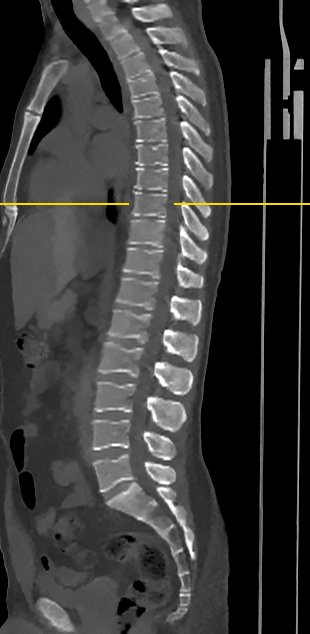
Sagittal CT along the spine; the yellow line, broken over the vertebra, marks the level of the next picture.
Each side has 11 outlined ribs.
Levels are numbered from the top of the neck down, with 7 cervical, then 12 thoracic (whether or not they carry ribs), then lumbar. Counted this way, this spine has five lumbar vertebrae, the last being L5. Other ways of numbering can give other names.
The slice is at T9.
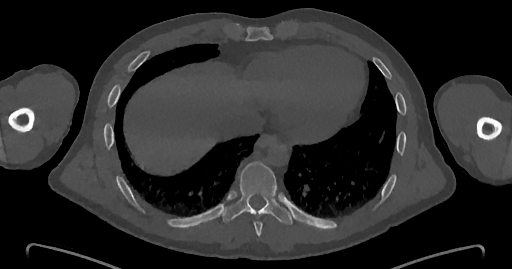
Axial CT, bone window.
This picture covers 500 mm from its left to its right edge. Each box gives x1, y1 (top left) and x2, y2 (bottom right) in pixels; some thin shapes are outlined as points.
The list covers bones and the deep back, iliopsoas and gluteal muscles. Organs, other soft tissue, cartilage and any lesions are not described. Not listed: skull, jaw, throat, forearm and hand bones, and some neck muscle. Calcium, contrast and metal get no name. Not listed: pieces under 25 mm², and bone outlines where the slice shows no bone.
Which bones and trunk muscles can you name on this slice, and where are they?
On this slice:
- Part of T8: x1=253 y1=222 x2=261 y2=235
- T9 vertebra: x1=221 y1=162 x2=292 y2=224
- Left 5th rib: x1=372 y1=57 x2=391 y2=77
- Left 6th rib: x1=395 y1=92 x2=405 y2=114
- Left 7th rib: x1=397 y1=131 x2=405 y2=154
- Left 8th rib: x1=374 y1=174 x2=396 y2=208
- Left 9th rib: outline 290,205 315,219 330,220 336,223 336,227 321,228 298,221 288,210 287,206 and x1=279 y1=194 x2=284 y2=201
- Right 5th rib: x1=127 y1=51 x2=150 y2=70
- Right 6th rib: x1=107 y1=85 x2=120 y2=107
- Right 7th rib: x1=104 y1=123 x2=113 y2=148
- Right 8th rib: x1=117 y1=175 x2=143 y2=211
- Right 9th rib: outline 221,203 225,203 225,209 220,215 207,221 188,227 167,224 167,220 187,219 210,211 and x1=230 y1=191 x2=235 y2=196
- Sternum: x1=243 y1=27 x2=272 y2=41
- Left humerus: x1=477 y1=116 x2=503 y2=139
- Right humerus: x1=7 y1=107 x2=34 y2=132
- Left deep back muscles: x1=263 y1=219 x2=314 y2=247
- Right deep back muscles: x1=201 y1=217 x2=253 y2=242